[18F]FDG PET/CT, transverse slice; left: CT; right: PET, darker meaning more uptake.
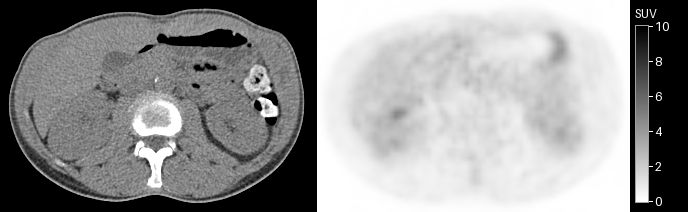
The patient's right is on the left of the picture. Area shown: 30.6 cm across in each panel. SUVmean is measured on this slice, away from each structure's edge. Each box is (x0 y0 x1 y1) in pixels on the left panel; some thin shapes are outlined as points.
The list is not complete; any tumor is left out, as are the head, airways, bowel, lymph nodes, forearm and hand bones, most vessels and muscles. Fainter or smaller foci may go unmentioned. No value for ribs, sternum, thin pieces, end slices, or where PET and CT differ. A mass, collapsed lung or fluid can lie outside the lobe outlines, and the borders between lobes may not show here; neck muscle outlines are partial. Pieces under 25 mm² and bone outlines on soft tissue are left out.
The slice passes through the abdomen.
[{"structure": "gallbladder", "location": "(102 51 129 75)", "uptake": "SUVmean 1.9"}, {"structure": "left kidney", "location": "(210 102 266 152)", "uptake": "SUVmean 2.4"}, {"structure": "right kidney", "location": "(48 91 107 156)", "uptake": "SUVmean 2.6"}, {"structure": "liver", "location": "outline 137,21 159,27 205,25 210,29 195,33 160,30 152,41 143,44 135,53 128,55 119,50 108,53 102,61 102,72 95,86 66,104 42,135 33,113 37,62 42,54 83,31", "uptake": "SUVmean 1.9"}, {"structure": "pancreas", "location": "(134 54 164 73)", "uptake": "SUVmean 1.9"}, {"structure": "stomach", "location": "(154 28 255 64)", "uptake": "SUVmean 1.4; within 1 cm of its outline or inside it: peak SUV 4.1 in this picture"}, {"structure": "aorta", "location": "(154 76 173 90)", "uptake": "SUVmean 2.1"}, {"structure": "inferior vena cava", "location": "(130 81 144 89)"}, {"structure": "left deep back muscles", "location": "(163 153 233 192)", "uptake": "SUVmean 0.7"}, {"structure": "right deep back muscles", "location": "(82 154 147 192)", "uptake": "SUVmean 0.7"}, {"structure": "left psoas", "location": "(183 102 205 143)", "uptake": "SUVmean 0.9"}, {"structure": "right psoas", "location": "(111 102 127 143)", "uptake": "SUVmean 1.2"}, {"structure": "vertebrae (parts of two levels)", "location": "outline 171,107 179,115 180,124 180,128 173,134 158,134 157,132 140,134 135,129 135,123 139,123 144,130 170,129 174,123 and (134 141 142 155) and (169 141 176 148) and (138 149 171 186)", "uptake": "SUVmean 1.5"}]
On PET there is increased uptake at (76 110 87 118), in or next to the right kidney (peak SUV 4.6 in this picture).